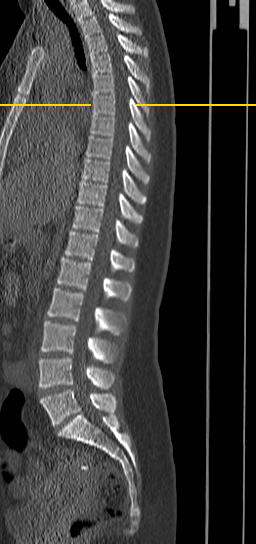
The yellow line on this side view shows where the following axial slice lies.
The line runs through the body of T6.
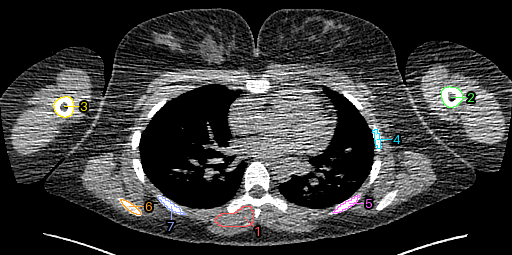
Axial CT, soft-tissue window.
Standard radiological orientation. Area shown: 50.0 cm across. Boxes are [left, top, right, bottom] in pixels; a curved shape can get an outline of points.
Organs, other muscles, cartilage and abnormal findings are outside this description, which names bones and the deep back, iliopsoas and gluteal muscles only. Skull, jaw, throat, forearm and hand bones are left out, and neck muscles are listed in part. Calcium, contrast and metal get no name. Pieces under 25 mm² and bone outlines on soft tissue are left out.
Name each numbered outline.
1: right deep back muscles
2: left humerus
3: right humerus
4: left 4th rib
5: left 6th rib
6: right scapula
7: right 6th rib
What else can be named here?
Part of T5: [255, 209, 259, 215]
T6 vertebra: [244, 163, 268, 189] and [229, 195, 285, 212]
Left 3rd rib: [345, 93, 362, 108]
Left 5th rib: [371, 161, 379, 182]
Right 3rd rib: [149, 101, 163, 117]
Right 4th rib: [132, 132, 139, 149]
Right 5th rib: [134, 159, 143, 182]
Sternum: [246, 80, 268, 92]
Left scapula: [377, 193, 394, 209]
Left deep back muscles: [261, 206, 300, 226]